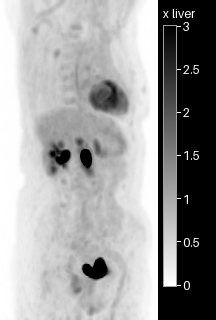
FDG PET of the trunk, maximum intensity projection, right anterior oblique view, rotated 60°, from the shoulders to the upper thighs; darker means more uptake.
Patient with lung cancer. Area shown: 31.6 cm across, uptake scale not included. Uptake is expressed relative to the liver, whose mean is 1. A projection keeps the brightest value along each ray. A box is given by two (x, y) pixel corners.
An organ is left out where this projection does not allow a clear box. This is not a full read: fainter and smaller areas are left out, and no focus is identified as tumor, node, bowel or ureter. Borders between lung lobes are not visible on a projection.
From top to bottom:
- Heart: (69, 67)-(130, 120); up to 2.9 x liver
- Liver: (34, 107)-(123, 183); around 1.1 on the scale as projected
- Left kidney: (69, 134)-(99, 188); peak above the display maximum of 3 x liver
- Right kidney: (38, 137)-(71, 185); peak above the display maximum of 3 x liver
- Bladder: (80, 257)-(112, 280); peak above the display maximum of 3 x liver